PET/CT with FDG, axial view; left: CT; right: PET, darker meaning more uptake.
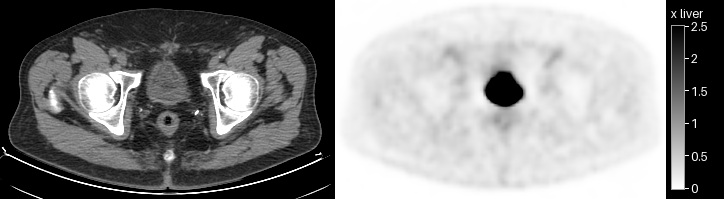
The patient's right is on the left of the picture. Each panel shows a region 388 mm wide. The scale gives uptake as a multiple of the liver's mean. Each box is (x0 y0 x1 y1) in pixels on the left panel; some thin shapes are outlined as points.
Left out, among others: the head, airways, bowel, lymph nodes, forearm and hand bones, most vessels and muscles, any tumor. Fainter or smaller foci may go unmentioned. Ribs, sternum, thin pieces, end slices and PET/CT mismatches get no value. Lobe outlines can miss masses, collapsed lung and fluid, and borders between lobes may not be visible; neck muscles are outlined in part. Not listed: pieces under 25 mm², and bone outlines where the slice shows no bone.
Pelvis.
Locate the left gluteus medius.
At (285 68 297 83) and (282 100 292 109).
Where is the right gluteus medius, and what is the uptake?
At (28 64 51 109); mean uptake 0.4 times the liver's.
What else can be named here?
Left external iliac or femoral artery: (218 50 225 58)
Left hip bone around the acetabulum: outline 218,70 232,73 226,82 219,85 221,103 250,110 244,119 222,134 217,132 213,96 201,77 202,74; mean uptake 0.3 times the liver's
Left external iliac or femoral vein: (208 57 218 69)
Left iliopsoas: (225 42 258 69); mean uptake 0.3 times the liver's
Urinary bladder: (146 61 188 104); peak over 2.5 x liver, where the scale ends
Right hip bone around the acetabulum: outline 116,71 140,74 138,84 128,91 125,98 121,134 110,131 89,114 93,110 102,110 117,104 120,90 108,77 110,72; mean uptake 0.5 times the liver's
Right external iliac or femoral artery: (109 49 116 56)
Left gluteus maximus: outline 291,110 297,112 298,128 288,142 221,167 197,169 188,165 191,156 233,142 263,125 279,120; mean uptake 0.3 times the liver's
Right external iliac or femoral vein: (117 53 126 65)
Left femur: (222 72 258 111); mean uptake 0.1 times the liver's
Left gluteus minimus: (267 63 277 102)
Coccyx or lowest sacrum: (164 152 173 160)
Right femur: (78 72 115 112) and (51 100 55 106); mean uptake 0.2 times the liver's
Right iliopsoas: (78 44 109 68); mean uptake 0.4 times the liver's
Right gluteus maximus: (38 113 149 169); mean uptake 0.3 times the liver's
Right gluteus minimus: (53 84 61 100)